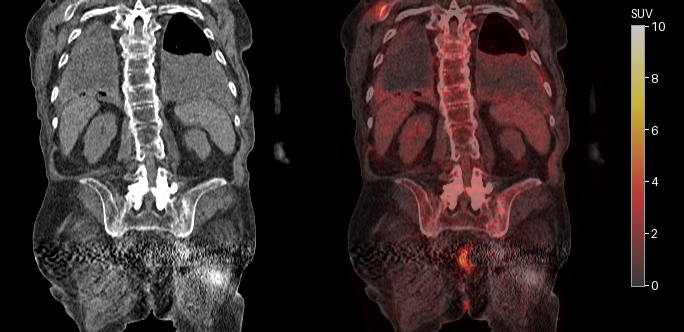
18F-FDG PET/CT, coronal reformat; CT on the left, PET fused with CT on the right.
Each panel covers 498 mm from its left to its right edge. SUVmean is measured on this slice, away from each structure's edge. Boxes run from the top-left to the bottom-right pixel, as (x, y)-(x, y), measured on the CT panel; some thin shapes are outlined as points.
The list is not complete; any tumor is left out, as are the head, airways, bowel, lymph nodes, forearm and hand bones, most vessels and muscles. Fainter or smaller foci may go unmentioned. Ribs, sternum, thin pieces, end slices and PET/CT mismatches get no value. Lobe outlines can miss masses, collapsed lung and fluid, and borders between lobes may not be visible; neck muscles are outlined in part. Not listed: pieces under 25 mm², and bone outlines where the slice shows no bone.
The plane lies in the back part of the trunk.
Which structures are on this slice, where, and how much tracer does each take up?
On this slice:
- Left kidney: (184, 129)-(210, 158); SUVmean 1.3
- Right kidney: (84, 113)-(116, 162); SUVmean 1.6
- Liver: (59, 99)-(98, 155); SUVmean 1.6
- Left lower lobe: (163, 15)-(209, 53); SUVmean 0.4
- Spleen: (174, 99)-(234, 153); SUVmean 1.8
- Left deep back muscles: (143, 0)-(160, 5)
- Right deep back muscles: (113, 0)-(134, 7); SUVmean 0.8
- Left gluteus maximus: (173, 219)-(236, 322); SUVmean 0.7
- Right gluteus maximus: (60, 214)-(134, 327); SUVmean 0.7
- Left gluteus medius: (195, 188)-(234, 226); SUVmean 0.8
- Right gluteus medius: (77, 186)-(101, 215); SUVmean 0.7
- Left psoas: (164, 124)-(178, 166); SUVmean 1.1
- Right psoas: (119, 120)-(129, 157); SUVmean 1.1
- Left ilium: outline (211, 178) (223, 178) (225, 183) (207, 188) (201, 193) (194, 206) (190, 232) (187, 235) (179, 235) (176, 232) (176, 225) (183, 209) (183, 197) (190, 189) (205, 184); SUVmean 2.1
- Right ilium: outline (80, 178) (94, 178) (111, 193) (119, 223) (119, 230) (115, 235) (107, 232) (105, 228) (103, 206) (98, 191) (87, 183) (82, 183); SUVmean 1.6
- Sacrum: (116, 193)-(177, 235); SUVmean 1.5
- Left scapula: (202, 0)-(209, 1)
- Right scapula: outline (78, 0) (85, 1) (80, 1) (74, 9) (72, 16) (69, 20) (65, 20) (66, 9) (68, 6) (73, 6) (74, 4) (76, 4)
- Vertebrae (parts of 12 levels): (135, 0)-(142, 8) and (116, 6)-(156, 23) and (129, 21)-(149, 40) and (124, 41)-(151, 53) and (124, 54)-(153, 72) and (122, 71)-(154, 89) and (123, 84)-(158, 110) and (126, 103)-(161, 127) and (130, 124)-(161, 145) and (153, 144)-(163, 158) and (135, 146)-(144, 160) and (124, 165)-(146, 185) and (155, 167)-(170, 183) and (129, 180)-(178, 194); SUVmean 1.9
- Right ribs: outline (105, 8) (111, 8) (111, 10) (101, 12) (100, 14) (94, 14) (93, 16) (89, 16) (80, 22) (80, 19) (87, 11) and (112, 21)-(119, 27) and (68, 30)-(79, 42) and (120, 36)-(122, 44) and (59, 54)-(67, 67) and (51, 86)-(57, 102) and (52, 118)-(56, 127)
- Left ribs: (159, 6)-(201, 18) and (155, 23)-(158, 29) and (204, 28)-(213, 38) and (216, 51)-(224, 65) and (229, 83)-(234, 95) and (235, 116)-(238, 125)
A focus of increased uptake lies in the chest, right of the midline, next to the right scapula, at (60, 4)-(70, 16); peak SUV 4.8 in this picture.
There is increased uptake outside the named organs at (144, 249)-(150, 263) (peak SUV 6.3 in this picture).